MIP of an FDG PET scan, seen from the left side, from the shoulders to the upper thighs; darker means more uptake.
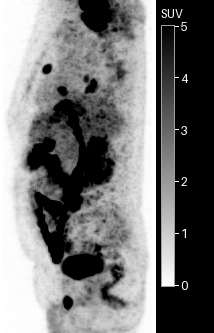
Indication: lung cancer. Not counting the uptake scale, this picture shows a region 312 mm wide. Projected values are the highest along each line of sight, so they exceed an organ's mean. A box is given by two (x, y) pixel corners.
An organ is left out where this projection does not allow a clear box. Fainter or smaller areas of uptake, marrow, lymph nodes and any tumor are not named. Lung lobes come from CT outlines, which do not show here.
Heart (32, 65)-(96, 113): peak above the display maximum of SUV 5. Bladder, (51, 242)-(106, 281), peak above the display maximum of SUV 5. Kidney region (62, 127)-(115, 200): peak above the display maximum of SUV 5.
Increased uptake at the level of the chest covers (78, 2)-(119, 38) (peak above the display maximum of SUV 5). Increased uptake at the level of the lower chest or upper abdomen covers (52, 98)-(85, 160) (peak above the display maximum of SUV 5). There is a focus of increased uptake at the level of the chest (peak above the display maximum of SUV 5), at (41, 64)-(52, 74). A focus of increased uptake lies at the level of the chest, at (83, 77)-(98, 94); peak above the display maximum of SUV 5. Focal uptake at the level of the abdomen, at (99, 112)-(106, 119): peak above the display maximum of SUV 5. There is a focus of increased uptake at the level of the lower neck or upper chest (SUV up to 4.5 here), at (118, 13)-(127, 26).
Further areas of uptake project over the abdomen or pelvis at (29, 153)-(71, 202), (55, 159)-(85, 255), (33, 204)-(57, 258), (26, 136)-(56, 163), (100, 283)-(116, 303) and (110, 263)-(123, 284); brightest of these: peak above the display maximum of SUV 5.